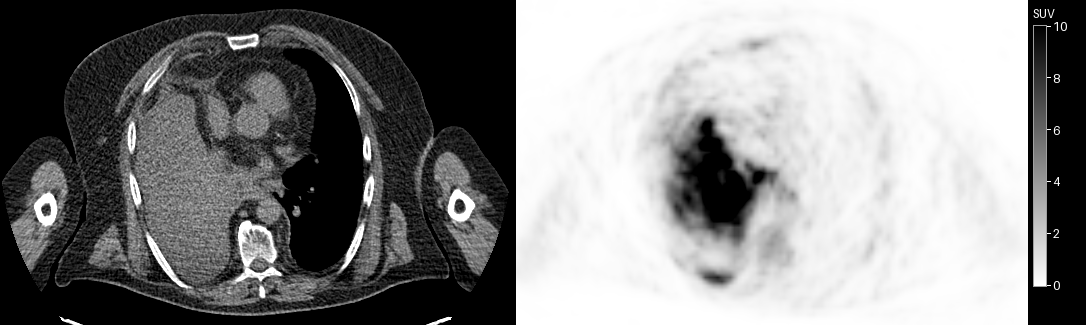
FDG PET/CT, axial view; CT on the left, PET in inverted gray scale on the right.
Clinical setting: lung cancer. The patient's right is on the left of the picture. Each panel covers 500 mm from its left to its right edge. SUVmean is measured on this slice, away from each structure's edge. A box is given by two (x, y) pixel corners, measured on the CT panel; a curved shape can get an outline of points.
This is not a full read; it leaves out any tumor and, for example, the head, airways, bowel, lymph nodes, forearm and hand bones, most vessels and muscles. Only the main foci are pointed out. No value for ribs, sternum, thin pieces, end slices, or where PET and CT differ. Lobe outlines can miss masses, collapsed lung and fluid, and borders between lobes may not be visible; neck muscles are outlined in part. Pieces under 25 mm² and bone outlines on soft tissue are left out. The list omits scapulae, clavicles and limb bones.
The slice passes through the chest.
On this slice:
- Left lower lobe: (281, 173)-(362, 270); SUVmean about 0.5
- Left upper lobe: (283, 50)-(362, 186); SUVmean about 0.5
- Myocardium: (272, 101)-(300, 126)
- Left atrium: (249, 147)-(267, 163)
- Right atrium: (204, 98)-(230, 132); SUVmean about 1.8
- Right ventricle: (237, 70)-(290, 112); SUVmean about 0.9
- Aorta: (232, 106)-(268, 137) and (255, 198)-(280, 223); SUVmean about 1.9
- Left deep back muscles: (268, 279)-(307, 295); SUVmean about 0.6
- Right deep back muscles: (215, 279)-(256, 298); SUVmean about 1.1
- Sternum: (227, 34)-(258, 48)
- Vertebrae (parts of two levels): (230, 224)-(281, 285) and (259, 286)-(264, 297); SUVmean about 3.0
- Right ribs: (143, 63)-(165, 92) and (127, 122)-(134, 152) and (131, 175)-(140, 206) and outline (147, 236) (150, 236) (156, 244) (173, 274) (187, 288) (178, 285) (164, 271) (149, 245)
- Left ribs: (335, 65)-(359, 114) and (363, 136)-(370, 160) and (365, 176)-(373, 206) and (338, 226)-(362, 272)
An area of increased uptake lies in the chest, right of the midline, covering (148, 113)-(270, 248); peak over SUV 10, where the scale ends. Focal uptake in the chest, right of the midline, at (183, 269)-(217, 285): peak SUV 8.7 in this picture.